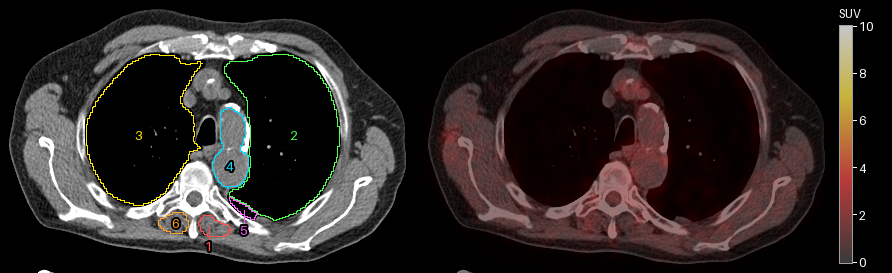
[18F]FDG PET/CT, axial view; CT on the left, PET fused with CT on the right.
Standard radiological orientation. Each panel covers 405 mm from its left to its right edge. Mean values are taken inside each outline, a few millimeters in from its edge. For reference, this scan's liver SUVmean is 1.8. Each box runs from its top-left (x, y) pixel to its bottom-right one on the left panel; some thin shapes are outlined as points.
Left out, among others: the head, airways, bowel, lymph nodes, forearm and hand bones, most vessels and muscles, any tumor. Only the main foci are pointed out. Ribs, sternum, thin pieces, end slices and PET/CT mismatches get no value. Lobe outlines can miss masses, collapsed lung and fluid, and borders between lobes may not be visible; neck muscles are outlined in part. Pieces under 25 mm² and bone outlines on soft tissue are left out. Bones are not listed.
Chest.
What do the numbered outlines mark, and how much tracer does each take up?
1: left deep back muscles, SUVmean 0.9
2: left upper lobe, SUVmean 0.3, well below the liver
3: right upper lobe, SUVmean 0.3, well below the liver
4: aorta, SUVmean 1.2, below the liver
5: left lower lobe
6: right deep back muscles, SUVmean 1.3